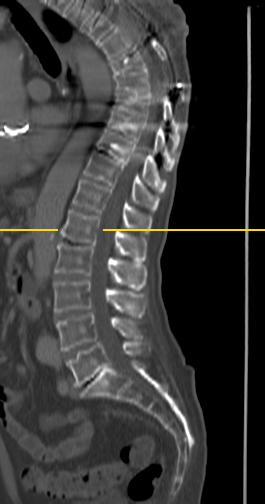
Sagittal CT along the spine; the yellow line, broken over the vertebra, marks the level of the next picture.
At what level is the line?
Level: L1.
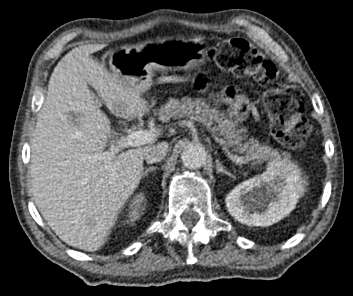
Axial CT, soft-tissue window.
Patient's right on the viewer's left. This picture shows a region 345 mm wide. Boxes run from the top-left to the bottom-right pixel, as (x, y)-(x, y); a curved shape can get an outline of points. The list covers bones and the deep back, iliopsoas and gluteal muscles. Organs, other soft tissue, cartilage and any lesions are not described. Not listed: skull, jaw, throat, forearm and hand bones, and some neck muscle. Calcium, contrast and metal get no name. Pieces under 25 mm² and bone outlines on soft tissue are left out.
Part of T12 at (175, 233)-(195, 263) and (193, 230)-(206, 243). L1 vertebra at (150, 172)-(229, 241). The left deep back muscles are at (199, 241)-(263, 266). The right deep back muscles are at (112, 244)-(182, 272). Right ribs at (32, 96)-(41, 111) and (22, 144)-(29, 163) and (29, 204)-(41, 224) and (124, 242)-(140, 254) and (69, 250)-(91, 260). The left ribs are at (312, 96)-(322, 114) and (326, 141)-(332, 157) and (323, 184)-(329, 206) and (283, 235)-(302, 248) and (236, 238)-(252, 248).